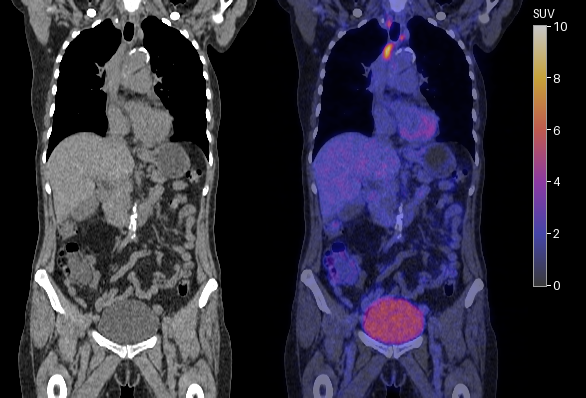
[18F]FDG PET/CT, coronal slice; left: CT; right: fused PET/CT.
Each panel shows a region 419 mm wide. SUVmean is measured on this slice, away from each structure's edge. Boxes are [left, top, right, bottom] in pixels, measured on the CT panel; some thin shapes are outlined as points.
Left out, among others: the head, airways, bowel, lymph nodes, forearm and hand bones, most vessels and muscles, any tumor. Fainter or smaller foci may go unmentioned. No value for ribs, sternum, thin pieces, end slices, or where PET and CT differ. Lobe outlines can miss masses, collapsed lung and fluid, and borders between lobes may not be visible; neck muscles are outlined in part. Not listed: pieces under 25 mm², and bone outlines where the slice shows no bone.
The plane lies in the middle of the trunk.
Urinary bladder [97, 302, 157, 344]: peak SUV 5.7 in this picture. Gallbladder, [76, 193, 97, 215], SUVmean 1.3, below the liver. Liver [46, 133, 134, 222]: SUVmean 2.3. The left lower lobe is at [169, 90, 208, 157], SUVmean 0.3, well below the liver. The right lower lobe is at [46, 92, 106, 159], SUVmean 0.3, well below the liver. The right middle lobe is at [57, 73, 104, 106], SUVmean 0.3, well below the liver. Left upper lobe [141, 17, 204, 108]: SUVmean 0.3, well below the liver. The right upper lobe is at [60, 21, 120, 82], SUVmean 0.4, well below the liver. The pancreas is at [108, 180, 129, 209] and [150, 171, 167, 183], SUVmean 1.7, below the liver. Stomach [140, 143, 189, 177]: SUVmean 1.0, below the liver. The myocardium is at outline 152,107 165,109 172,118 167,140 156,142 155,144 142,142 133,132 133,126 135,126 141,135 150,139 163,134 166,129 166,118 159,112 150,110, SUVmean 2.5, similar to the liver. The left atrium is at [131, 103, 146, 123]. Right atrium [105, 101, 129, 134]: SUVmean 1.7, below the liver. Left ventricle [135, 109, 165, 138]: SUVmean 2.5, similar to the liver. Aorta [122, 51, 146, 74] and [128, 207, 135, 237]: SUVmean 1.9, below the liver. Left external iliac or femoral artery at [164, 315, 169, 322]. Left femoral artery: [171, 345, 173, 350]. The right common iliac artery is at [119, 237, 130, 249]. Right external iliac or femoral artery at [84, 314, 87, 316]. The left external iliac or femoral vein is at [162, 319, 169, 350]. Right external iliac or femoral vein: [85, 314, 90, 328]. Inferior vena cava, [107, 130, 126, 149], SUVmean 1.6, below the liver. The portal and splenic vein is at [96, 176, 111, 181]. Pulmonary artery, [121, 69, 151, 91], SUVmean 1.7, below the liver. Right gluteus medius [30, 298, 41, 335]: SUVmean 0.7. The left gluteus minimus is at [207, 297, 212, 305]. Right gluteus minimus [40, 289, 52, 326]: SUVmean 0.7. The left iliopsoas is at [170, 287, 202, 359], SUVmean 0.8. Right iliopsoas, [55, 287, 83, 359], SUVmean 0.8. The left pubic bone is at [127, 336, 155, 358], SUVmean 1.4. Left ilium, [199, 278, 216, 307], SUVmean 0.9. Right ilium, outline 39,268 45,270 45,275 57,297 62,313 52,307 46,289 35,281 34,276, SUVmean 0.9. The right pubic bone is at outline 93,330 110,342 123,345 125,347 125,356 121,358 110,348 97,343 91,333, SUVmean 1.4. Left clavicle at [170, 11, 178, 20]. The right clavicle is at [87, 9, 95, 16]. Left femur, [186, 383, 203, 397], SUVmean 0.7. The right femur is at [47, 374, 65, 397], SUVmean 0.7. Left humerus: [213, 0, 231, 23]. Vertebra [123, 0, 139, 10]: SUVmean 1.6. Right ribs at [91, 21, 99, 27] and [72, 32, 78, 37] and [62, 41, 68, 48] and [56, 56, 61, 61] and [54, 69, 57, 78] and [52, 86, 56, 95] and [49, 103, 54, 115] and [48, 128, 51, 136] and [43, 150, 45, 160] and [46, 184, 49, 192]. Left ribs: [162, 19, 169, 25] and [180, 32, 187, 37] and [192, 41, 196, 48] and [199, 56, 204, 63] and [202, 71, 207, 80] and [206, 90, 210, 98] and [206, 109, 209, 121] and [206, 131, 210, 142] and [209, 152, 212, 164] and [203, 186, 207, 194].
Focal uptake in the chest, right of the midline, next to the right upper lobe, at [116, 43, 128, 59]: peak SUV 9.0 in this picture. There is a focus of increased uptake in the lower neck or upper chest, near the midline (peak SUV 5.2 in this picture), at [119, 19, 125, 27]. A focus of increased uptake lies in the chest, near the midline, at [133, 34, 138, 40]; peak SUV 5.2 in this picture.